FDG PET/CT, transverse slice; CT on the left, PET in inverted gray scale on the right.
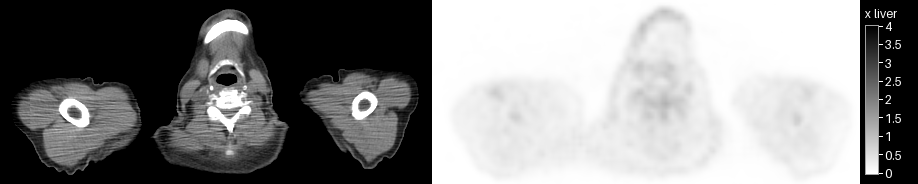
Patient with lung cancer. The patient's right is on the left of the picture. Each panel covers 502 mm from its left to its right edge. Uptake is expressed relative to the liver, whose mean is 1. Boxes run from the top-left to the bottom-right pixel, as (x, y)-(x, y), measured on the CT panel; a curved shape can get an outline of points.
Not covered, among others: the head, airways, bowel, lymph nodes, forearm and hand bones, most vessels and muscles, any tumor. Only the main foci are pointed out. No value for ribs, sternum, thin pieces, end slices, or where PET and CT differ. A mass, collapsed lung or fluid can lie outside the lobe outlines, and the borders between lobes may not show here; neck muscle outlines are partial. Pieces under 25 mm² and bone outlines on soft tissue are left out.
Level of the middle cervical spine.
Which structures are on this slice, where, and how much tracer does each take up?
Left deep back muscles (part) (236, 122)-(253, 142): mean uptake 0.4 times the liver's. Right deep back muscles (part), (202, 126)-(221, 146), mean uptake 0.4 times the liver's. Left humerus (352, 92)-(376, 119): mean uptake 0.4 times the liver's. The right humerus is at (60, 98)-(88, 127), mean uptake 0.4 times the liver's. Cervical vertebrae (parts of two levels) (207, 91)-(245, 107) and outline (210, 107) (218, 110) (227, 119) (231, 119) (236, 114) (239, 114) (233, 123) (231, 132) (221, 121) (210, 118) (207, 111) and (242, 107)-(249, 111) and (239, 109)-(249, 113): mean uptake 0.9 times the liver's.